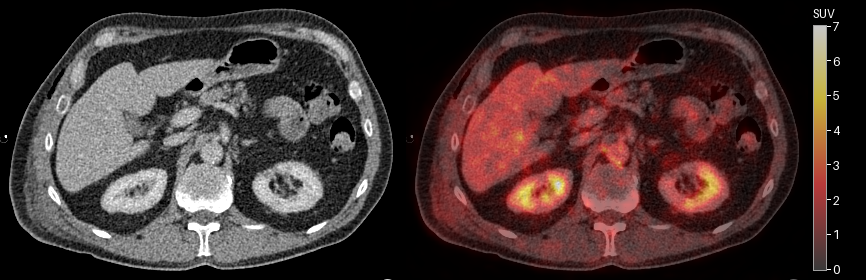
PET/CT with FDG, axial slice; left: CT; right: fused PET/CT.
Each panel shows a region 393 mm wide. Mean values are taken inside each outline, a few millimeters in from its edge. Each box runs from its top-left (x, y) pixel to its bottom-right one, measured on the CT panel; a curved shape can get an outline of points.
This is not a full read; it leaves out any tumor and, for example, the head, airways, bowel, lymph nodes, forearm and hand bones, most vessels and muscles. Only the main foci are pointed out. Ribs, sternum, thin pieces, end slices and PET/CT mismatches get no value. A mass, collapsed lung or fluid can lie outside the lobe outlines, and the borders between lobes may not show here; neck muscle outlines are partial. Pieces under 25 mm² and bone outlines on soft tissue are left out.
The slice passes through the abdomen.
On this slice:
- Left adrenal gland: (241, 139) to (255, 145)
- Gallbladder: (124, 113) to (141, 132)
- Left kidney: (252, 161) to (323, 212); SUVmean 2.7, above the liver
- Right kidney: (101, 169) to (166, 212); SUVmean 3.5, above the liver
- Liver: (56, 59) to (214, 191); SUVmean 2.1
- Pancreas: (199, 83) to (249, 106); SUVmean 1.1, below the liver
- Stomach: (184, 38) to (280, 94); SUVmean 0.5, well below the liver
- Aorta: (199, 141) to (223, 163); SUVmean 2.4, similar to the liver
- Inferior vena cava: (164, 132) to (189, 145)
- Portal and splenic vein: (172, 106) to (201, 126) and (215, 101) to (237, 115); SUVmean 1.6, below the liver
- Left deep back muscles: (212, 229) to (291, 260); SUVmean 0.8
- Right deep back muscles: (121, 229) to (197, 259); SUVmean 0.9
- Right psoas: (169, 199) to (177, 214)
- Vertebra: (176, 190) to (232, 211) and (189, 223) to (218, 254)
- Right ribs: (56, 95) to (68, 111) and (45, 133) to (52, 148) and (49, 186) to (58, 202) and (93, 229) to (109, 237)
- Left ribs: (350, 84) to (360, 100) and (364, 119) to (371, 134) and (356, 179) to (366, 195) and (307, 221) to (326, 232) and (243, 224) to (263, 229)
Increased uptake in or close to the left kidney lies at (294, 174) to (310, 197); peak SUV 4.7 in this picture. On PET there is increased uptake at (112, 185) to (126, 206), (137, 194) to (141, 200) and (144, 177) to (157, 194), in or next to the right kidney (brightest of these: peak above SUV 7, the top of the scale).